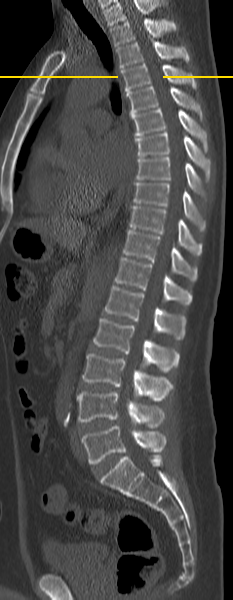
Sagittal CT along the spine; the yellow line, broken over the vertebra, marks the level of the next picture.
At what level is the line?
The slice is at T4.
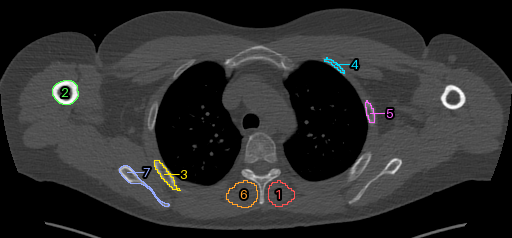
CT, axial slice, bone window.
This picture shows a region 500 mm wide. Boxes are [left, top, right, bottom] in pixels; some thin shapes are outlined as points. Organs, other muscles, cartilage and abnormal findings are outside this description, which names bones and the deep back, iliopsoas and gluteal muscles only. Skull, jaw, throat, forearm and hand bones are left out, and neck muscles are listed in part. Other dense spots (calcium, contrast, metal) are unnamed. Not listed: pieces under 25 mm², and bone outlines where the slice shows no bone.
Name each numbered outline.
1: left paraspinal muscles
2: right humerus
3: right rib 4
4: left rib 2
5: left rib 3
6: right paraspinal muscles
7: right scapula
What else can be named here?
T4: [244, 133, 276, 162] and outline 275,170 279,170 280,173 265,185 263,202 260,202 260,188 257,183 253,179 243,176 241,171 253,173 255,176 265,176 269,171
Left rib 4: [348, 151, 371, 181]
Right rib 2: [174, 59, 194, 78]
Right rib 3: [147, 102, 157, 129]
Sternum: [230, 45, 285, 68]
Left humerus: [440, 84, 465, 109]
Left scapula: outline 394,157 401,160 399,168 393,174 379,176 368,185 357,200 350,202 367,182